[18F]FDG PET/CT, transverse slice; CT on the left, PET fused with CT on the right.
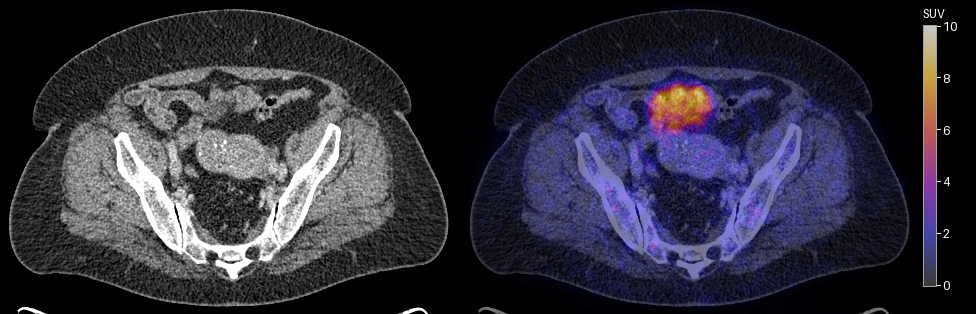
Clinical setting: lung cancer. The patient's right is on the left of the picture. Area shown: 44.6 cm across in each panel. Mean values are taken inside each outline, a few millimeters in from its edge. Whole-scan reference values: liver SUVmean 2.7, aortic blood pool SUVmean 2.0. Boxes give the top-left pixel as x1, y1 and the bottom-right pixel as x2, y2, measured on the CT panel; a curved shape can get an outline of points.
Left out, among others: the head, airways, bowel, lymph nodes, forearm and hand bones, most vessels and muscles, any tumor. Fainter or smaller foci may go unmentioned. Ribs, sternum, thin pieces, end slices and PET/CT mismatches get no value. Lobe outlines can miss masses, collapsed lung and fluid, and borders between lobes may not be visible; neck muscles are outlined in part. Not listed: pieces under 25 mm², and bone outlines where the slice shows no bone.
The slice passes through the pelvis.
| Structure | Location | Uptake |
|---|---|---|
| left iliac artery | x1=269 y1=162 x2=278 y2=172 | - |
| right iliac artery | x1=168 y1=139 x2=176 y2=158 | - |
| left iliac vein | x1=274 y1=162 x2=285 y2=178 | - |
| right iliac vein | x1=169 y1=156 x2=181 y2=176 | - |
| left gluteus maximus | outline 376,209 385,213 384,222 378,227 333,245 301,264 288,267 280,264 280,259 320,223 | SUVmean about 0.8 |
| right gluteus maximus | outline 66,211 127,226 165,250 179,254 190,270 187,275 172,275 104,242 72,232 63,222 | SUVmean about 0.9 |
| left gluteus medius | x1=313 y1=128 x2=387 y2=216 | SUVmean about 1.2 |
| right gluteus medius | x1=65 y1=142 x2=145 y2=222 | SUVmean about 1.0 |
| left gluteus minimus | outline 349,125 361,126 364,135 356,143 341,172 330,181 322,182 339,158 343,131 | SUVmean about 1.1 |
| right gluteus minimus | outline 99,134 110,139 114,164 130,183 133,195 117,187 105,172 95,145 | SUVmean about 1.0 |
| left iliopsoas | x1=285 y1=108 x2=339 y2=168 | SUVmean about 1.2 |
| right iliopsoas | x1=111 y1=117 x2=165 y2=173 | SUVmean about 1.4 |
| left ilium | outline 330,124 340,129 337,160 315,187 299,229 281,244 273,226 280,199 293,175 312,157 | SUVmean about 1.7 |
| right ilium | outline 118,133 126,133 134,152 159,179 163,192 173,204 180,228 180,250 172,249 158,237 137,191 118,171 114,141 | SUVmean about 1.8 |
| sacrum | outline 177,207 185,211 198,241 227,247 240,247 259,238 274,208 271,227 279,241 279,249 272,254 271,260 260,260 260,245 247,247 245,257 252,261 237,271 236,278 232,278 225,267 215,264 218,254 214,250 203,253 205,263 195,263 183,252 183,228 | SUVmean about 1.6 |
There is increased uptake at x1=188 y1=83 x2=250 y2=132 (peak SUV 9.2 in this picture).